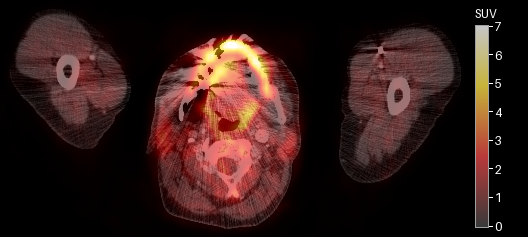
[18F]FDG PET/CT, axial slice; fused image.
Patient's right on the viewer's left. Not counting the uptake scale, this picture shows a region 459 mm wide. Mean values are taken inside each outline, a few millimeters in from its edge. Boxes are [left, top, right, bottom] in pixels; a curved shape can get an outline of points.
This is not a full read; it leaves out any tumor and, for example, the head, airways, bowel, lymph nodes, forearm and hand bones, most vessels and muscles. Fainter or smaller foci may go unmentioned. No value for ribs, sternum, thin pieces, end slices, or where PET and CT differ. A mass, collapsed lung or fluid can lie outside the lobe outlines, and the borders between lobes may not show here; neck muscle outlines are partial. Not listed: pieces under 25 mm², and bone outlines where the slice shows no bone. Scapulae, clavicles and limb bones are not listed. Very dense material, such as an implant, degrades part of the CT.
Level of the upper cervical spine.
Anatomy and uptake:
- Cervical vertebrae (parts of two levels): [203, 140, 208, 149] and [206, 140, 251, 197]; SUVmean about 2.8
Increased uptake at the level of the upper neck, over 4 cm in front of the spine, near the midline covers [188, 38, 273, 140] (peak over SUV 7, where the scale ends). Focal uptake at the level of the upper neck, near the midline, next to the spine, at [218, 160, 226, 172]: peak SUV 3.0 in this picture. A focus of increased uptake lies at the level of the upper neck, far right of the midline, at [158, 132, 164, 142]; peak SUV 2.9 in this picture.